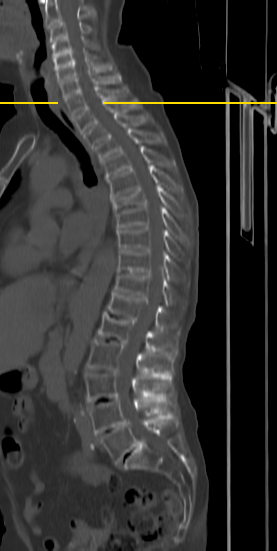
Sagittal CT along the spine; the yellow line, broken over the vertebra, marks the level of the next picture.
The line runs through the body of T1.
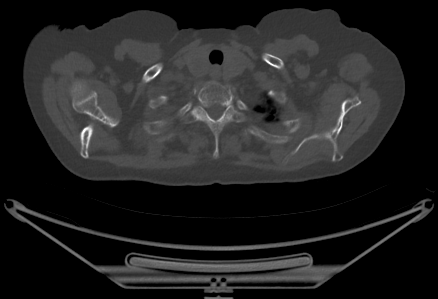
CT, axial slice, bone window.
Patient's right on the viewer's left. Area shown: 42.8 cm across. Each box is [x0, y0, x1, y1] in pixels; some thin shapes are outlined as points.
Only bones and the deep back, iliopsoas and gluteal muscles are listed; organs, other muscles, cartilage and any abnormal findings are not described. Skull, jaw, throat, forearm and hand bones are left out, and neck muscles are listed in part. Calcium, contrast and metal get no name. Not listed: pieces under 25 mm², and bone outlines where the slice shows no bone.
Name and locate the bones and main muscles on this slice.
[{"structure": "T1 vertebra", "location": "[197, 82, 231, 104]"}, {"structure": "part of T2", "location": "outline 227,104 247,119 241,122 231,120 222,126 217,135 217,156 214,157 216,138 210,127 199,119 183,123 183,118 200,107 215,121 221,117"}, {"structure": "left clavicle", "location": "[263, 54, 283, 69]"}, {"structure": "right clavicle", "location": "[142, 64, 161, 83]"}, {"structure": "right humerus", "location": "[69, 80, 92, 100]"}, {"structure": "left scapula", "location": "outline 354,96 360,103 343,118 337,137 339,159 333,159 333,146 326,139 309,139 293,153 305,137 333,125 341,103"}, {"structure": "right scapula", "location": "outline 90,91 96,93 99,106 118,122 111,127 96,123 88,154 84,157 80,152 79,135 90,119 77,111 72,101"}, {"structure": "left deep back muscles", "location": "[222, 128, 247, 155]"}, {"structure": "right deep back muscles", "location": "[181, 125, 209, 154]"}, {"structure": "right ribs", "location": "[149, 96, 167, 108] and [175, 103, 192, 117] and [145, 118, 171, 133]"}, {"structure": "left ribs", "location": "[267, 91, 285, 103] and [236, 98, 246, 109] and [282, 120, 298, 132] and [253, 130, 286, 142]"}]